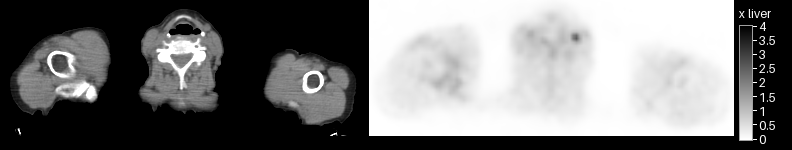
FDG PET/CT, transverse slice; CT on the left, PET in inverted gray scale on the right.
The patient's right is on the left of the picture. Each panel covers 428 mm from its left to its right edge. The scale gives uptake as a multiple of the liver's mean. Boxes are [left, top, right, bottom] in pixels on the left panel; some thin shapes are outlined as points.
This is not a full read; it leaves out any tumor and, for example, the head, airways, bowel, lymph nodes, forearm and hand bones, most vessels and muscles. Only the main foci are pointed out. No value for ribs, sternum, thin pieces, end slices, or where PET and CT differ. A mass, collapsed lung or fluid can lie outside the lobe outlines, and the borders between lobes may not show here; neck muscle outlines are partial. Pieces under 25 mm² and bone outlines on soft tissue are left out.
Level of the middle cervical spine.
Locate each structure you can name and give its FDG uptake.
Right deep back muscles (part) at [163, 85, 170, 89]. Right clavicle at [87, 87, 93, 96]. The left humerus is at [303, 70, 323, 92], mean uptake 0.5 times the liver's. Right humerus [47, 51, 73, 78]: mean uptake 0.6 times the liver's. Right scapula, [57, 78, 87, 95], mean uptake 0.9 times the liver's. Cervical vertebrae (parts of two levels) at [157, 40, 206, 71] and [178, 70, 186, 89].
There is a focus of increased uptake in the middle of the neck, left of the midline, in front of the spine (peak uptake 2.6 times the liver's mean), at [202, 33, 210, 41].